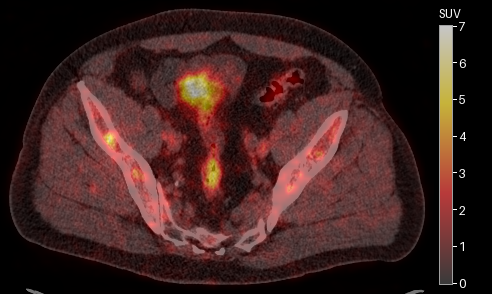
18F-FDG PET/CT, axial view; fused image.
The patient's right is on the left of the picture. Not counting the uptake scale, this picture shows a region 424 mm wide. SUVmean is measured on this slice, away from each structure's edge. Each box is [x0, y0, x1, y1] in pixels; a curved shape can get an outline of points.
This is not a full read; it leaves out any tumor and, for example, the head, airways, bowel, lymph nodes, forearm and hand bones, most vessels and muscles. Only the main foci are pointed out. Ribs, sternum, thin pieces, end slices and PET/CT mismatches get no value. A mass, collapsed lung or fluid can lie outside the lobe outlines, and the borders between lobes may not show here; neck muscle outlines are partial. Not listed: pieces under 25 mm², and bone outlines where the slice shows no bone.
The slice passes through the pelvis.
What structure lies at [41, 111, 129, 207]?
Right gluteus medius, SUVmean 0.9.
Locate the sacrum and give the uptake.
Outline 158,185 169,206 172,221 185,231 203,228 211,234 224,235 227,238 221,242 223,253 218,254 215,247 203,245 203,251 196,253 193,245 198,244 197,239 188,238 187,244 176,245 162,236 159,231 161,203 and [234, 220, 264, 250]; SUVmean 1.0.
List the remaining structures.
Right gluteus minimus: outline 70,95 75,95 80,103 87,130 112,158 120,176 113,176 97,162 68,130 64,122 64,103; SUVmean 0.9
Right iliopsoas: [91, 83, 161, 154]; SUVmean 0.9
Left gluteus maximus: [253, 205, 398, 265]; SUVmean 0.7
Left iliac vein: [254, 138, 269, 156]
Right iliac artery: [162, 123, 169, 139]
Right gluteus maximus: outline 39,183 71,205 146,229 152,235 153,247 147,251 128,250 57,227 37,207 34,191; SUVmean 0.7
Left ilium: outline 338,111 346,111 347,116 334,154 278,214 277,221 268,230 267,219 273,208 273,189 279,172 310,141 325,118; SUVmean 1.9
Left gluteus minimus: outline 356,115 369,118 372,128 363,138 354,159 323,184 313,184 315,175 338,153 348,122; SUVmean 1.0
Left gluteus medius: [299, 126, 390, 218]; SUVmean 0.8
Left iliopsoas: [270, 91, 346, 159]; SUVmean 1.0
Right iliac vein: [165, 129, 180, 150]
Left iliac artery: [245, 134, 257, 145]
Right ilium: outline 79,82 83,82 103,105 116,130 149,165 158,198 158,225 155,227 151,228 142,216 128,190 121,166 91,133 90,120 77,88; SUVmean 1.8 outside the focus
A focus of increased uptake lies in the right ilium, at [105, 134, 112, 144]; peak SUV 6.0 in this picture.
Further areas of uptake in the abdomen or pelvis: [180, 75, 214, 110] and [208, 160, 218, 186]; highest among them: peak SUV 6.9 in this picture.